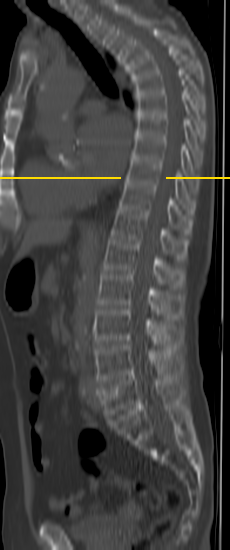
The yellow line on this side view shows where the following axial slice lies.
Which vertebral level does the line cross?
The line crosses the T10 vertebral body.
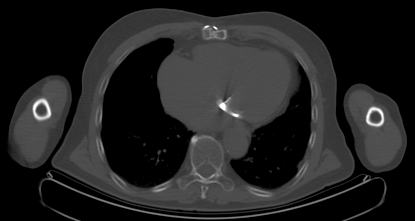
CT, axial slice, bone window.
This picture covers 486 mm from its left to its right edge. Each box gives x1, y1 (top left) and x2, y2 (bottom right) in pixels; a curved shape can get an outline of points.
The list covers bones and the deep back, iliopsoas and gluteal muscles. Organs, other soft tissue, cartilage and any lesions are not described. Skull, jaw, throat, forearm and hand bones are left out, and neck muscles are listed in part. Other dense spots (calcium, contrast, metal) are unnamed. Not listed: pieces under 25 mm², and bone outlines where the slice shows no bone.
On this slice:
- Part of T9: x1=201 y1=185 x2=207 y2=197
- T10 vertebra: x1=178 y1=136 x2=233 y2=190
- Left 5th rib: x1=296 y1=54 x2=307 y2=71
- Left 6th rib: x1=311 y1=83 x2=316 y2=98
- Left 7th rib: x1=312 y1=107 x2=316 y2=122
- Left 8th rib: x1=309 y1=132 x2=315 y2=147
- Left 9th rib: x1=294 y1=162 x2=307 y2=183
- Left 10th rib: x1=246 y1=187 x2=271 y2=196
- Right 5th rib: x1=115 y1=49 x2=129 y2=64
- Right 6th rib: x1=99 y1=78 x2=107 y2=94
- Right 7th rib: x1=96 y1=107 x2=101 y2=125
- Right 8th rib: x1=96 y1=138 x2=103 y2=159
- Right 9th rib: x1=111 y1=173 x2=127 y2=190
- Right 10th rib: x1=153 y1=180 x2=172 y2=191
- Sternum: x1=202 y1=26 x2=226 y2=39
- Left humerus: x1=366 y1=106 x2=384 y2=127
- Right humerus: x1=32 y1=97 x2=51 y2=121
- Left deep back muscles: x1=207 y1=186 x2=247 y2=202
- Right deep back muscles: x1=165 y1=185 x2=199 y2=200